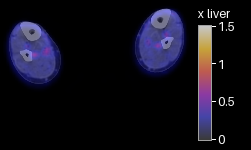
FDG PET/CT, axial slice; PET fused with CT.
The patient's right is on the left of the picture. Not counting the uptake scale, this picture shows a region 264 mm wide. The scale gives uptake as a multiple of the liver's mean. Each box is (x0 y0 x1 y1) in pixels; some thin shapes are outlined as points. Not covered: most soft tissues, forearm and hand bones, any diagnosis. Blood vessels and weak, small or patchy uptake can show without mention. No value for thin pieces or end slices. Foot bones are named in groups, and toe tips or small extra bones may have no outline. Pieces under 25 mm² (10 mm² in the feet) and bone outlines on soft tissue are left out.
The slice passes through the lower legs.
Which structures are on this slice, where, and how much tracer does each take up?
The left fibula is at (161 37 172 48). Right fibula at (20 49 31 61). The left tibia is at (151 9 170 28), mean uptake 0.1 times the liver's. Right tibia, (21 22 40 40), mean uptake 0.1 times the liver's.